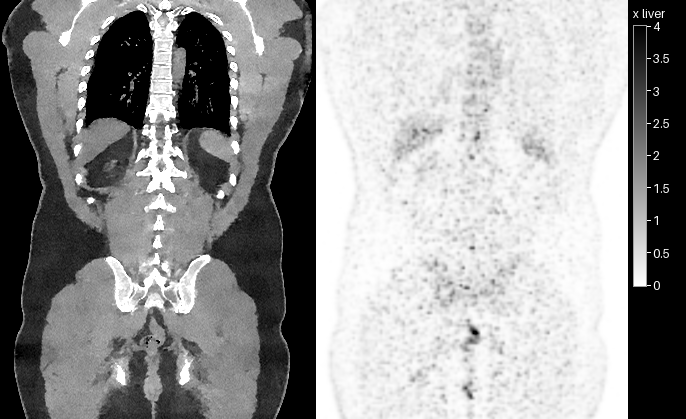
18F-FDG PET/CT, coronal slice; CT on the left, PET in inverted gray scale on the right.
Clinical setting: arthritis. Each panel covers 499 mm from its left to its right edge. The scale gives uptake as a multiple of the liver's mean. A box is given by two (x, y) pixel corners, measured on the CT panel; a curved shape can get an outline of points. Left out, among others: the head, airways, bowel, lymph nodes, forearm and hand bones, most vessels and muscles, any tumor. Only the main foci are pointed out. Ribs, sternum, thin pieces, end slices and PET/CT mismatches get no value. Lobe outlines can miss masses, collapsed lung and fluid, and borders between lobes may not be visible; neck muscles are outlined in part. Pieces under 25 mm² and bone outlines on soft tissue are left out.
The plane lies in the back part of the trunk.
Structures:
Right kidney: (107, 159)-(115, 168)
Liver: (79, 118)-(129, 163); mean uptake on this slice 1.0 times the whole liver's mean
Left lower lobe: (179, 53)-(230, 133); mean uptake 0.4 times the liver's
Right lower lobe: (85, 51)-(151, 127); mean uptake 0.3 times the liver's
Right middle lobe: (93, 66)-(98, 69)
Left upper lobe: (175, 11)-(226, 73); mean uptake 0.3 times the liver's
Right upper lobe: (95, 10)-(151, 65); mean uptake 0.3 times the liver's
Spleen: (199, 129)-(231, 160); mean uptake 1.0 times the liver's
Aorta: (172, 48)-(185, 84); mean uptake 0.9 times the liver's
Left deep back muscles: (162, 185)-(206, 263) and (169, 0)-(182, 5); mean uptake 0.3 times the liver's
Right deep back muscles: (112, 196)-(154, 268) and (146, 0)-(160, 5) and (140, 268)-(149, 275); mean uptake 0.3 times the liver's
Left gluteus maximus: (202, 295)-(256, 418); mean uptake 0.3 times the liver's
Right gluteus maximus: (46, 285)-(107, 418); mean uptake 0.3 times the liver's
Left gluteus medius: (196, 260)-(234, 332); mean uptake 0.3 times the liver's
Right gluteus medius: (77, 258)-(114, 315); mean uptake 0.3 times the liver's
Left ilium: (179, 254)-(210, 312); mean uptake 0.7 times the liver's
Left ischium: (179, 359)-(190, 384)
Right ilium: (105, 255)-(132, 310); mean uptake 0.8 times the liver's
Right ischium: (115, 363)-(125, 384)
Sacrum: (128, 269)-(179, 310); mean uptake 0.9 times the liver's
Left scapula: outline (236, 0) (246, 0) (245, 5) (254, 25) (254, 32) (261, 36) (262, 39) (263, 49) (260, 54) (255, 45) (249, 16) (243, 6); mean uptake 0.4 times the liver's
Right scapula: outline (81, 0) (93, 0) (91, 0) (90, 2) (84, 5) (76, 15) (68, 36) (67, 42) (63, 44) (60, 42) (58, 38) (60, 37) (63, 31) (70, 28) (73, 22) (73, 19) (80, 8); mean uptake 0.5 times the liver's
Vertebrae (parts of 16 levels): (158, 0)-(170, 8) and (147, 3)-(160, 15) and (166, 6)-(181, 17) and (154, 21)-(172, 35) and (154, 38)-(172, 50) and (154, 51)-(170, 63) and (151, 64)-(171, 77) and (149, 79)-(171, 92) and (147, 94)-(172, 107) and (149, 109)-(169, 122) and (165, 125)-(170, 137) and (149, 126)-(154, 137) and (164, 140)-(174, 159) and (146, 141)-(156, 159) and outline (169, 159) (175, 168) (184, 171) (186, 174) (184, 177) (181, 174) (170, 174) (168, 189) (163, 185) (163, 180) (160, 178) (158, 185) (154, 188) (152, 187) (151, 174) (136, 174) (136, 171) (141, 171) (147, 167) (149, 160) (153, 161) (154, 168) (162, 171) (166, 168) and (146, 181)-(151, 190) and (170, 183)-(174, 192) and (149, 194)-(169, 209) and (144, 205)-(148, 210) and (170, 205)-(174, 212) and (154, 214)-(163, 228) and (152, 235)-(160, 247) and (152, 253)-(158, 263) and (161, 263)-(167, 270); mean uptake 0.8 times the liver's
Right ribs: (138, 4)-(146, 12) and (101, 18)-(112, 28) and (149, 21)-(153, 29) and (90, 36)-(98, 44) and (85, 50)-(93, 59) and (82, 66)-(88, 75) and (79, 83)-(85, 92) and (77, 99)-(83, 109) and (146, 106)-(148, 115) and (76, 120)-(81, 132) and (143, 124)-(148, 134) and (74, 145)-(79, 155) and (136, 149)-(144, 159) and (75, 174)-(79, 184) and (87, 198)-(93, 203)
Left ribs: (181, 8)-(191, 13) and (210, 15)-(222, 25) and (172, 21)-(176, 29) and (223, 31)-(231, 40) and (227, 46)-(234, 54) and (230, 63)-(236, 70) and (230, 80)-(236, 89) and (232, 96)-(236, 108) and (171, 106)-(174, 117) and (230, 118)-(236, 128) and (171, 125)-(176, 133) and (232, 141)-(238, 154) and (175, 148)-(181, 157) and (230, 174)-(235, 185) and (218, 191)-(223, 198)
Focal uptake in the region below the hip bones, near the midline, at (151, 391)-(155, 398): peak uptake 3.0 times the liver's mean.
There is increased uptake outside the named organs at (154, 326)-(162, 337), (153, 339)-(157, 342) and (147, 386)-(150, 389) (highest among them: peak over 4 x liver, where the scale ends).